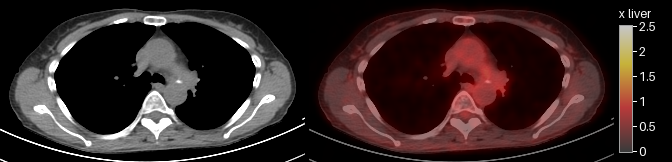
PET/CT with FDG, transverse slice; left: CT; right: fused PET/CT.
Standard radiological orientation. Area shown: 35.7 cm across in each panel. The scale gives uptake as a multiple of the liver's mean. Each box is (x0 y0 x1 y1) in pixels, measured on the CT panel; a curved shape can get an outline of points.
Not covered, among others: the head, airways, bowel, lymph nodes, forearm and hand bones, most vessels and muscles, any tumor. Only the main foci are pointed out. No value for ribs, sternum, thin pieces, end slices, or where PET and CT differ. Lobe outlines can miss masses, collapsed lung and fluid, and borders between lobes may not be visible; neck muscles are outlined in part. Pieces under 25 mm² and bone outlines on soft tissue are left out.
Chest.
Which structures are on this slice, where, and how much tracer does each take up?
Left lower lobe (175 106 235 129): mean uptake 0.2 times the liver's. Right lower lobe (72 86 149 133): mean uptake 0.2 times the liver's. Left upper lobe, (161 24 254 110), mean uptake 0.2 times the liver's. Right upper lobe, (55 22 154 112), mean uptake 0.2 times the liver's. The aorta is at (147 39 174 67) and (164 81 186 105), mean uptake 0.7 times the liver's. The left deep back muscles are at (160 127 185 142), mean uptake 0.3 times the liver's. Right deep back muscles (129 128 153 143): mean uptake 0.3 times the liver's. Left scapula: (224 94 274 137). Right scapula: outline 37,105 44,105 61,126 80,135 89,141 90,144 87,145 78,136 64,130 47,112 41,113 36,111 34,108. Sternum at (144 16 165 25). The vertebrae (parts of two levels) are at (142 91 168 113) and (142 119 171 137) and (142 119 152 123), mean uptake 0.5 times the liver's. Right ribs: (62 43 73 55) and (50 62 57 73) and (49 79 55 90) and (58 99 71 121) and (104 114 140 138). Left ribs at (234 39 247 48) and (252 56 259 66) and (253 75 259 87) and (226 100 248 126) and (169 110 175 119).